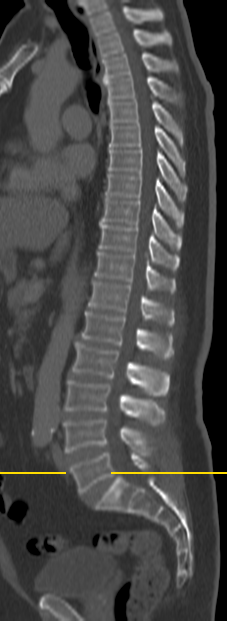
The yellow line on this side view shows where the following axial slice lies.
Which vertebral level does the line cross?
Level: L5.
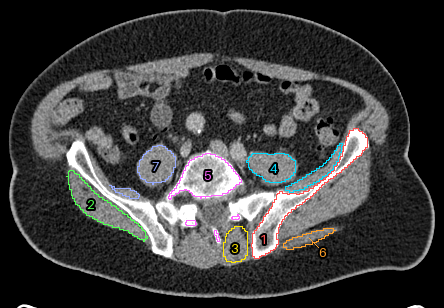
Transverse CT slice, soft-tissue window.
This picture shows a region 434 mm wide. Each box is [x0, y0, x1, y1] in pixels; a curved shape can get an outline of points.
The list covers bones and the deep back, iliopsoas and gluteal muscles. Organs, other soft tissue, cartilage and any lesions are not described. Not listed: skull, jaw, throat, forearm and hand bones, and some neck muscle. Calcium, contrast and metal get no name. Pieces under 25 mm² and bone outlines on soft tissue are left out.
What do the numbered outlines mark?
1: left ilium
2: right gluteus medius
3: left deep back muscles
4: left psoas and iliacus
5: L5 vertebra
6: left gluteus maximus
7: right psoas and iliacus
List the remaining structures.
Right ilium: outline 79,139 84,143 94,173 109,191 123,199 150,203 156,221 171,236 171,258 154,252 145,228 69,164 66,154 72,143
Sacrum: [229, 193, 273, 219] and [156, 202, 196, 224]
Right deep back muscles: [177, 228, 213, 266]
Left gluteus medius: [285, 156, 368, 233]